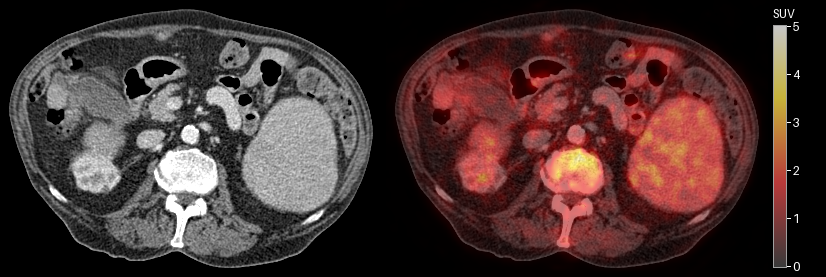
FDG PET/CT, axial slice; CT on the left, PET fused with CT on the right.
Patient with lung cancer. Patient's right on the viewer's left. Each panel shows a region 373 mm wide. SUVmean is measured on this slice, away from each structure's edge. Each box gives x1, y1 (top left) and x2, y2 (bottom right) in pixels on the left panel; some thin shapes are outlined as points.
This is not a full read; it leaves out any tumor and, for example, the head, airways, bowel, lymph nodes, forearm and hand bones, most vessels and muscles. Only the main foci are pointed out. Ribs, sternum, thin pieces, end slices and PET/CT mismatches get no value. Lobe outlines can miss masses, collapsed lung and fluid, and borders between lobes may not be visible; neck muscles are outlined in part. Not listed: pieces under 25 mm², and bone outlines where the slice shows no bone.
The slice passes through the abdomen.
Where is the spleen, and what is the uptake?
At x1=242 y1=98 x2=337 y2=211; SUVmean 1.9.
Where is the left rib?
At x1=305 y1=210 x2=323 y2=222.
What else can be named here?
Left deep back muscles: x1=187 y1=215 x2=249 y2=252; SUVmean 0.8
Stomach: x1=136 y1=56 x2=186 y2=86; SUVmean 0.9
Right psoas: x1=139 y1=170 x2=150 y2=195
Liver: x1=84 y1=123 x2=124 y2=154 and x1=47 y1=79 x2=80 y2=117 and x1=158 y1=33 x2=166 y2=38; SUVmean 1.6
Right deep back muscles: x1=111 y1=209 x2=172 y2=245; SUVmean 0.7
Right kidney: x1=71 y1=150 x2=120 y2=192; SUVmean 1.7
Right rib: x1=50 y1=186 x2=66 y2=200
Inferior vena cava: x1=136 y1=129 x2=164 y2=148; SUVmean 1.0
Left psoas: x1=219 y1=167 x2=229 y2=206
Gallbladder: x1=56 y1=75 x2=126 y2=117; SUVmean 1.0
Vertebrae (parts of two levels): x1=161 y1=149 x2=217 y2=192 and x1=158 y1=179 x2=166 y2=188 and x1=165 y1=195 x2=175 y2=208 and x1=196 y1=198 x2=206 y2=214 and outline 173,203 178,204 184,212 190,206 197,206 200,212 190,215 184,223 181,246 171,245 178,229 178,215 170,209; SUVmean 3.2
Pancreas: x1=148 y1=84 x2=180 y2=120; SUVmean 1.3
Aorta: x1=181 y1=126 x2=198 y2=143; SUVmean 1.2